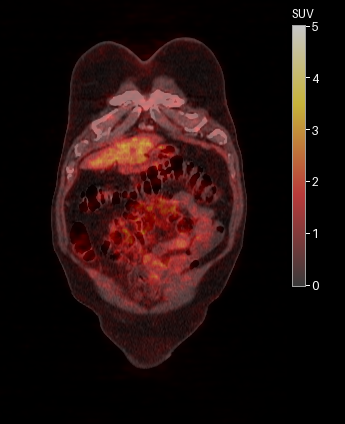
[18F]FDG PET/CT, coronal view; PET fused with CT.
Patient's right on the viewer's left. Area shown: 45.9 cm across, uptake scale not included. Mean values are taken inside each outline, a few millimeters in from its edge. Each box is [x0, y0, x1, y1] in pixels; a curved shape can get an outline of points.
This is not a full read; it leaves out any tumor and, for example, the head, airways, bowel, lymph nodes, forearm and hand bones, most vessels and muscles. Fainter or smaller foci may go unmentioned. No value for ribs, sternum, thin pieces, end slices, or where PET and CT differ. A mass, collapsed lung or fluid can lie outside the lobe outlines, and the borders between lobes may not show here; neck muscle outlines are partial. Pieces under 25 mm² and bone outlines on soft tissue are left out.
The plane lies in the front part of the trunk.
Liver [80, 135, 162, 168]: SUVmean about 2.3. Stomach [119, 144, 178, 173]: SUVmean about 1.6. Sternum at [138, 94, 153, 112]. Left rib at [217, 129, 226, 142].